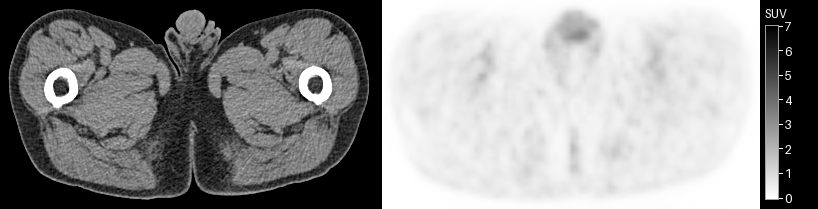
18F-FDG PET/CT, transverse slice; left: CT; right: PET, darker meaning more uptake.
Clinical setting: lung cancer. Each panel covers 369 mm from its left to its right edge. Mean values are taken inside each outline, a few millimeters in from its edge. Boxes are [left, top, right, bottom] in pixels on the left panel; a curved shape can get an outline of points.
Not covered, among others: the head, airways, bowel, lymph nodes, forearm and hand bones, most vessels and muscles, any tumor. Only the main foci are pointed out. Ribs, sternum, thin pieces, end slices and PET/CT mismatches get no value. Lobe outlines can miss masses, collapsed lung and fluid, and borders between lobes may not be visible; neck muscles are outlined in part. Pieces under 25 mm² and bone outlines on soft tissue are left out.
Level of the upper thighs, below the pelvic bones.
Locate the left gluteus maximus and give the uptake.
At [240, 116, 333, 178]; SUVmean about 0.5.
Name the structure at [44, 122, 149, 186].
Right gluteus maximus, SUVmean about 0.5.
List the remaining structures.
Left femur: [299, 66, 331, 104]; SUVmean about 0.7
Right femur: [44, 68, 77, 107]; SUVmean about 0.6